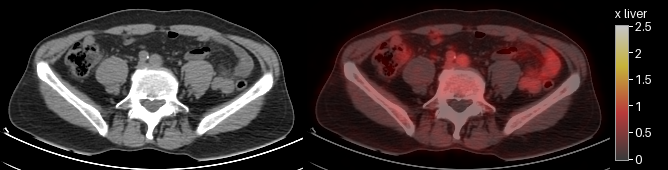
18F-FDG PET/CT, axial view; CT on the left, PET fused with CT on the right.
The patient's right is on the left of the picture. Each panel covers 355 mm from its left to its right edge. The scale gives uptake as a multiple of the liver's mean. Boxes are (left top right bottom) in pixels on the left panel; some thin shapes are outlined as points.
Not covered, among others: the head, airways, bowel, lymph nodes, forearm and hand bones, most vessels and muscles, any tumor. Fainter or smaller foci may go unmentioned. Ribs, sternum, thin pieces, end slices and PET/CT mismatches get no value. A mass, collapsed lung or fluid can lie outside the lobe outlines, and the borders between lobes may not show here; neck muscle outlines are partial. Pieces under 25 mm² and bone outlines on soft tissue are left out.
Lower abdomen, at the iliac crests.
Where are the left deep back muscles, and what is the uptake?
At (157 121 192 147); mean uptake 0.2 times the liver's.
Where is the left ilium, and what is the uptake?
Outline 267,74 272,77 268,90 201,134 197,132 200,123 207,116 239,99; mean uptake 0.4 times the liver's.
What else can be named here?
Right deep back muscles: (110 116 145 144); mean uptake 0.3 times the liver's
Right common iliac artery: (139 51 148 61)
Left common iliac vein: (143 62 155 66)
Left common iliac artery: (149 54 162 64)
Right psoas: (96 58 127 90); mean uptake 0.3 times the liver's
Right ilium: outline 40,62 45,62 53,75 73,95 98,112 107,128 104,135 38,75 37,65; mean uptake 0.4 times the liver's
Right common iliac vein: (137 61 143 67)
Vertebra: (116 70 187 138); mean uptake 0.6 times the liver's
Right gluteus medius: outline 39,83 49,86 73,106 89,121 92,129 88,130 74,123 52,108 40,93; mean uptake 0.3 times the liver's
Left psoas: (183 61 211 94); mean uptake 0.2 times the liver's
Right iliacus: (66 84 90 102)
Left gluteus medius: outline 256,99 260,99 262,105 250,121 231,130 211,133 221,122; mean uptake 0.2 times the liver's